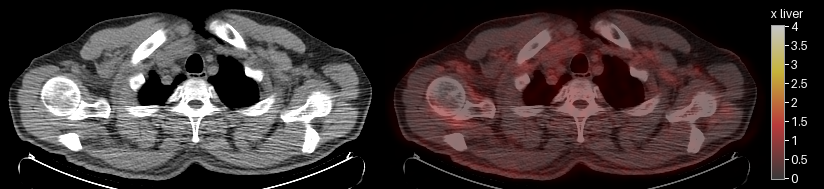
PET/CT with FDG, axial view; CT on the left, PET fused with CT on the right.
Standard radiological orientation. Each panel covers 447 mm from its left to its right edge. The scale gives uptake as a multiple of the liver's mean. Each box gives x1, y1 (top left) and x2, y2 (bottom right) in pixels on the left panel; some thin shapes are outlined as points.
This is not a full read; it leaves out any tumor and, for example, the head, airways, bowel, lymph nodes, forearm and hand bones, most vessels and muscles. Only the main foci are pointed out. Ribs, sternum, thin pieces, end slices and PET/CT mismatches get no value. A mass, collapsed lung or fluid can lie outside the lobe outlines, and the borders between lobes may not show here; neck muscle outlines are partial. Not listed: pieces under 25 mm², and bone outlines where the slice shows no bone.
The slice passes through the thoracic inlet.
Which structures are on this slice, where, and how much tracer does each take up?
Anatomy and uptake:
- Left upper lobe: x1=209 y1=56 x2=258 y2=107; mean uptake 0.3 times the liver's
- Right upper lobe: x1=140 y1=73 x2=184 y2=104
- Left deep back muscles: x1=201 y1=115 x2=226 y2=142; mean uptake 0.4 times the liver's
- Right deep back muscles: x1=163 y1=115 x2=190 y2=142; mean uptake 0.3 times the liver's
- Left clavicle: x1=214 y1=25 x2=246 y2=50
- Right clavicle: outline 159,31 164,39 134,65 131,59 136,50; mean uptake 0.3 times the liver's
- Left humerus: x1=317 y1=90 x2=333 y2=104
- Right humerus: x1=42 y1=76 x2=80 y2=118; mean uptake 0.3 times the liver's
- Left scapula: outline 314,92 331,107 326,114 310,121 310,127 320,138 312,151 304,151 305,125 298,120 287,122 282,114 302,106; mean uptake 0.4 times the liver's
- Right scapula: x1=66 y1=99 x2=109 y2=119 and x1=58 y1=133 x2=80 y2=149; mean uptake 0.4 times the liver's
- Vertebrae (parts of two levels): x1=185 y1=80 x2=203 y2=85 and outline 200,87 206,90 208,101 219,110 213,110 199,120 197,141 193,141 193,127 189,117 183,112 169,109 180,102 187,88
- Right ribs: x1=131 y1=75 x2=144 y2=89 and x1=168 y1=91 x2=179 y2=101 and x1=130 y1=105 x2=158 y2=116
- Left ribs: x1=246 y1=68 x2=261 y2=81 and x1=211 y1=88 x2=214 y2=96 and x1=242 y1=99 x2=272 y2=115